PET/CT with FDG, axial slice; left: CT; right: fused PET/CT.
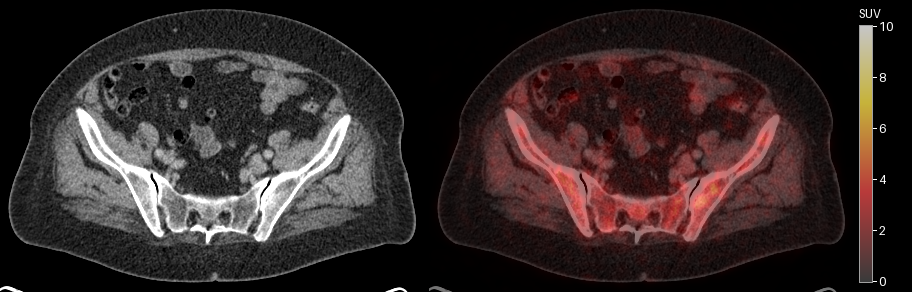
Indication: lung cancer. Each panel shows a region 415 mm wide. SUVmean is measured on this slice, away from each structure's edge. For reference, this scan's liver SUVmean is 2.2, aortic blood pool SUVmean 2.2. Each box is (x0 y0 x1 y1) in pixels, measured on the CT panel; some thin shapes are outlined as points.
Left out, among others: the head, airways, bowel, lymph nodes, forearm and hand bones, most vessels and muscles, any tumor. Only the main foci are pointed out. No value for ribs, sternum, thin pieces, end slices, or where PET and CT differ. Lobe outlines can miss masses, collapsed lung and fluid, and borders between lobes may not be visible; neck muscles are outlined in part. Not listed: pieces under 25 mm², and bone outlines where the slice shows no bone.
Pelvic level.
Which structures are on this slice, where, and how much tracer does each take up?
Anatomy and uptake:
Left iliac artery: (264 150 272 159)
Right iliac artery: (155 149 163 157)
Left iliac vein: (250 160 268 172)
Right iliac vein: (163 152 174 163)
Left deep back muscles: (217 235 236 246)
Right deep back muscles: (180 232 202 245)
Left gluteus maximus: (278 207 351 236); SUVmean about 0.8
Right gluteus maximus: (66 200 145 236); SUVmean about 0.9
Left gluteus medius: (300 138 373 206); SUVmean about 1.1
Right gluteus medius: (53 132 132 205); SUVmean about 1.2
Left gluteus minimus: outline 352,124 359,130 359,139 345,159 333,171 309,183 312,175 334,159 347,126; SUVmean about 1.0
Right gluteus minimus: outline 70,121 77,123 95,156 112,167 117,176 112,176 84,157 70,132; SUVmean about 1.0
Left iliopsoas: (269 115 339 171); SUVmean about 1.3
Right iliopsoas: (96 117 157 165); SUVmean about 1.3
Left ilium: outline 345,116 349,116 350,121 332,161 299,186 276,219 269,236 264,241 257,241 254,234 262,221 261,199 271,180 309,162 324,147 334,126; SUVmean about 3.0
Right ilium: outline 78,108 91,116 101,138 116,154 149,172 155,186 160,236 156,236 142,218 124,177 93,153 76,113; SUVmean about 3.0
Sacrum: (155 176 266 242); SUVmean about 2.8